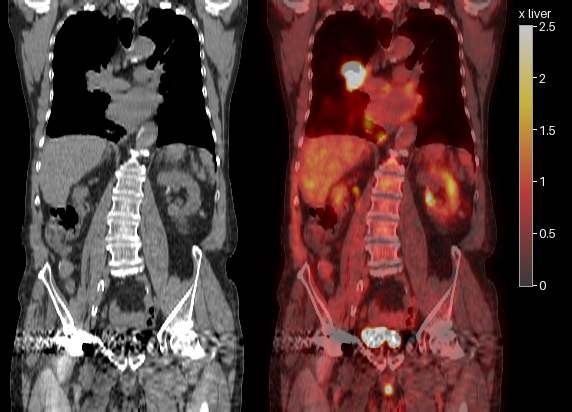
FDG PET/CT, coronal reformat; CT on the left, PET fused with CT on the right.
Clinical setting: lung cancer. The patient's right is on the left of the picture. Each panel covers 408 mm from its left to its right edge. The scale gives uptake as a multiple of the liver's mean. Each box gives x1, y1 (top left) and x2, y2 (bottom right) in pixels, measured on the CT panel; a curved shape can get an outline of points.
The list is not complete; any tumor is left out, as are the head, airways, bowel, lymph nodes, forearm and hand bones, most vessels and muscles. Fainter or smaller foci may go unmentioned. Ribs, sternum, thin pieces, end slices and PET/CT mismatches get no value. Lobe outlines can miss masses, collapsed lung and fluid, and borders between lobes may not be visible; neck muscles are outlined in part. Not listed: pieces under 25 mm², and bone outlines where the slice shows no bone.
The plane lies in the middle of the trunk.
[{"structure": "right adrenal gland", "location": "x1=101 y1=147 x2=110 y2=161"}, {"structure": "urinary bladder", "location": "x1=103 y1=325 x2=137 y2=345", "uptake": "peak above 2.5 times the liver's mean, the top of the scale"}, {"structure": "left kidney", "location": "x1=157 y1=169 x2=201 y2=221"}, {"structure": "right kidney", "location": "x1=73 y1=187 x2=88 y2=202"}, {"structure": "liver", "location": "x1=40 y1=134 x2=105 y2=205", "uptake": "here 1.1 times the whole liver's mean"}, {"structure": "left lower lobe", "location": "x1=157 y1=109 x2=214 y2=152", "uptake": "mean uptake 0.2 times the liver's"}, {"structure": "right lower lobe", "location": "x1=46 y1=87 x2=88 y2=130 and x1=95 y1=128 x2=102 y2=136", "uptake": "mean uptake 0.3 times the liver's"}, {"structure": "right middle lobe", "location": "x1=64 y1=81 x2=83 y2=90"}, {"structure": "left upper lobe", "location": "x1=140 y1=9 x2=207 y2=121", "uptake": "mean uptake 0.2 times the liver's"}, {"structure": "right upper lobe", "location": "x1=53 y1=12 x2=116 y2=86", "uptake": "mean uptake 0.2 times the liver's"}, {"structure": "left atrium", "location": "x1=110 y1=87 x2=155 y2=124", "uptake": "mean uptake 0.8 times the liver's"}, {"structure": "aorta", "location": "x1=136 y1=122 x2=157 y2=149 and x1=130 y1=41 x2=154 y2=58", "uptake": "mean uptake 0.7 times the liver's"}, {"structure": "right iliac artery", "location": "x1=92 y1=281 x2=103 y2=314"}, {"structure": "left iliac vein", "location": "x1=136 y1=275 x2=148 y2=283"}, {"structure": "left external iliac vein", "location": "x1=154 y1=297 x2=159 y2=311"}, {"structure": "right iliac vein", "location": "x1=103 y1=265 x2=108 y2=280"}, {"structure": "right external iliac vein", "location": "x1=91 y1=315 x2=95 y2=327"}, {"structure": "pulmonary artery", "location": "x1=104 y1=78 x2=128 y2=90 and x1=135 y1=69 x2=149 y2=80", "uptake": "mean uptake 0.7 times the liver's"}, {"structure": "left gluteus medius", "location": "x1=202 y1=259 x2=231 y2=336", "uptake": "mean uptake 0.4 times the liver's"}, {"structure": "right gluteus medius", "location": "x1=25 y1=281 x2=42 y2=345", "uptake": "mean uptake 0.4 times the liver's"}, {"structure": "left gluteus minimus", "location": "x1=194 y1=287 x2=212 y2=339", "uptake": "mean uptake 0.4 times the liver's"}, {"structure": "right gluteus minimus", "location": "x1=45 y1=290 x2=55 y2=333", "uptake": "mean uptake 0.3 times the liver's"}, {"structure": "left iliopsoas", "location": "outline 148,181 154,208 156,209 165,240 168,277 179,278 180,281 184,281 191,274 192,268 195,268 195,277 191,286 169,314 165,314 159,302 144,255 142,203 145,199 144,187 and x1=185 y1=362 x2=197 y2=380", "uptake": "mean uptake 0.5 times the liver's"}, {"structure": "right iliopsoas", "location": "outline 110,181 109,202 105,215 105,258 100,280 96,287 94,302 91,303 88,309 88,324 85,330 81,330 80,327 75,327 73,315 70,314 62,300 59,299 55,287 64,300 72,300 73,297 77,296 81,283 85,240 92,224 95,209", "uptake": "mean uptake 0.7 times the liver's"}, {"structure": "left ilium and acetabulum", "location": "outline 193,247 198,247 201,250 201,261 192,303 192,327 189,330 177,330 172,339 166,340 167,349 161,352 158,346 155,345 158,342 159,331 165,324 166,318 174,311 196,280 197,265 193,255", "uptake": "mean uptake 0.5 times the liver's"}, {"structure": "left pubic bone", "location": "x1=129 y1=356 x2=144 y2=370", "uptake": "mean uptake 0.6 times the liver's"}, {"structure": "right hip bone", "location": "outline 46,262 50,268 50,280 53,289 57,293 58,299 61,300 69,312 74,330 91,334 92,337 100,340 109,353 113,353 118,359 126,359 124,370 121,370 103,352 96,352 95,349 92,349 92,346 88,345 87,342 83,343 82,355 70,355 67,352 62,342 65,334 61,318 51,299 51,293 48,292 45,284 38,277", "uptake": "mean uptake 0.4 times the liver's"}, {"structure": "left femur", "location": "x1=170 y1=328 x2=205 y2=358 and x1=199 y1=400 x2=208 y2=411", "uptake": "mean uptake 0.4 times the liver's"}, {"structure": "right femur", "location": "x1=70 y1=337 x2=83 y2=352"}, {"structure": "left humerus", "location": "x1=204 y1=0 x2=231 y2=11", "uptake": "mean uptake 0.3 times the liver's"}, {"structure": "right humerus", "location": "x1=24 y1=0 x2=50 y2=8", "uptake": "mean uptake 0.4 times the liver's"}, {"structure": "left scapula", "location": "x1=206 y1=6 x2=219 y2=15"}, {"structure": "right scapula", "location": "x1=36 y1=6 x2=48 y2=11"}, {"structure": "vertebrae (parts of 7 levels)", "location": "x1=121 y1=0 x2=137 y2=5 and x1=123 y1=153 x2=144 y2=171 and x1=114 y1=172 x2=143 y2=196 and x1=109 y1=197 x2=140 y2=217 and x1=106 y1=218 x2=137 y2=239 and x1=108 y1=243 x2=140 y2=264 and x1=115 y1=268 x2=137 y2=277", "uptake": "mean uptake 0.9 times the liver's"}, {"structure": "right ribs", "location": "x1=84 y1=3 x2=94 y2=11 and x1=67 y1=12 x2=74 y2=15 and x1=57 y1=22 x2=62 y2=27 and x1=51 y1=37 x2=54 y2=43 and x1=49 y1=53 x2=52 y2=61 and x1=49 y1=72 x2=52 y2=80 and x1=50 y1=91 x2=52 y2=99 and x1=45 y1=109 x2=49 y2=121 and x1=40 y1=137 x2=43 y2=146 and x1=36 y1=162 x2=39 y2=171"}, {"structure": "left ribs", "location": "x1=160 y1=3 x2=169 y2=8 and x1=177 y1=9 x2=184 y2=15 and x1=192 y1=19 x2=197 y2=27 and x1=199 y1=34 x2=203 y2=43 and x1=200 y1=53 x2=203 y2=58 and x1=202 y1=69 x2=205 y2=77 and x1=202 y1=87 x2=206 y2=96 and x1=206 y1=109 x2=209 y2=118 and x1=212 y1=131 x2=215 y2=143 and x1=216 y1=156 x2=219 y2=164 and x1=215 y1=190 x2=219 y2=199"}]
Increased uptake in or close to the left kidney lies at x1=167 y1=194 x2=173 y2=202; peak above 2.5 times the liver's mean, the top of the scale.
A focus of increased uptake lies in the right lung field, in or next to the right upper lobe, at x1=82 y1=62 x2=107 y2=90; peak above 2.5 times the liver's mean, the top of the scale. Focal uptake in the region below the hip bones, near the midline, at x1=126 y1=387 x2=132 y2=392: peak above 2.5 times the liver's mean, the top of the scale. There is a focus of increased uptake in the chest, right of the midline, next to the left atrium (peak uptake 1.7 times the liver's mean), at x1=106 y1=115 x2=112 y2=127. A focus of increased uptake lies in the chest, left of the midline, next to the left atrium, at x1=149 y1=87 x2=150 y2=90; peak uptake 1.4 times the liver's mean.